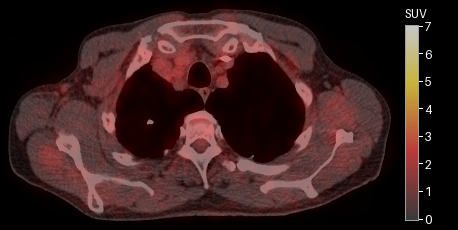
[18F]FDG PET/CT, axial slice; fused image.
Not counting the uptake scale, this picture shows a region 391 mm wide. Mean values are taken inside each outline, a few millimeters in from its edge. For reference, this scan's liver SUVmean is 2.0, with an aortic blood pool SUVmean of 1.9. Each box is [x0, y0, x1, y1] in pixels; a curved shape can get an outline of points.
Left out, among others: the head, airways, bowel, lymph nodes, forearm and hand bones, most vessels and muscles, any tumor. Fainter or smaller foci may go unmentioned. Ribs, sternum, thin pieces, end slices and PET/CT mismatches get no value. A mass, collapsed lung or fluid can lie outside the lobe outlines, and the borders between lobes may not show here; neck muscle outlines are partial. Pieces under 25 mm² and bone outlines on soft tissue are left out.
The slice passes through the chest.
[{"structure": "left upper lobe", "location": "[207, 54, 303, 159]", "uptake": "SUVmean 0.3, well below the liver"}, {"structure": "right upper lobe", "location": "[116, 65, 203, 156]", "uptake": "SUVmean 0.4, well below the liver"}, {"structure": "right thyroid lobe", "location": "[181, 55, 195, 67]"}, {"structure": "left deep back muscles", "location": "[208, 160, 238, 187]", "uptake": "SUVmean 0.7"}, {"structure": "right deep back muscles", "location": "[164, 159, 198, 189]", "uptake": "SUVmean 0.7"}, {"structure": "left clavicle", "location": "[222, 37, 237, 52]"}, {"structure": "right clavicle", "location": "[157, 39, 175, 53]"}, {"structure": "left scapula", "location": "outline 338,130 351,133 352,140 341,143 312,178 314,196 293,186 277,186 267,191 261,188 269,180 296,181 310,176 331,155", "uptake": "SUVmean 1.0"}, {"structure": "right scapula", "location": "outline 62,131 72,132 78,139 87,169 139,179 152,192 104,178 96,186 102,209 92,209 87,201 85,180 73,159 56,144", "uptake": "SUVmean 0.9"}, {"structure": "sternum", "location": "[160, 20, 230, 42]"}, {"structure": "vertebrae (parts of three levels)", "location": "[187, 111, 215, 121] and outline 188,125 212,126 213,139 221,150 207,162 204,171 207,187 193,160 177,153 187,141 and [224, 162, 235, 169]", "uptake": "SUVmean 1.0"}, {"structure": "right ribs", "location": "outline 145,37 150,37 149,41 146,42 146,49 150,53 149,59 127,78 131,63 139,52 142,39 and [104, 114, 115, 132] and [181, 128, 184, 136] and [113, 153, 136, 164]"}, {"structure": "left ribs", "location": "outline 242,25 260,34 261,41 269,48 275,61 267,52 245,50 244,43 249,42 250,39 242,30 and [296, 83, 312, 105] and [216, 127, 222, 138] and [296, 128, 310, 150] and [237, 159, 286, 173]"}]